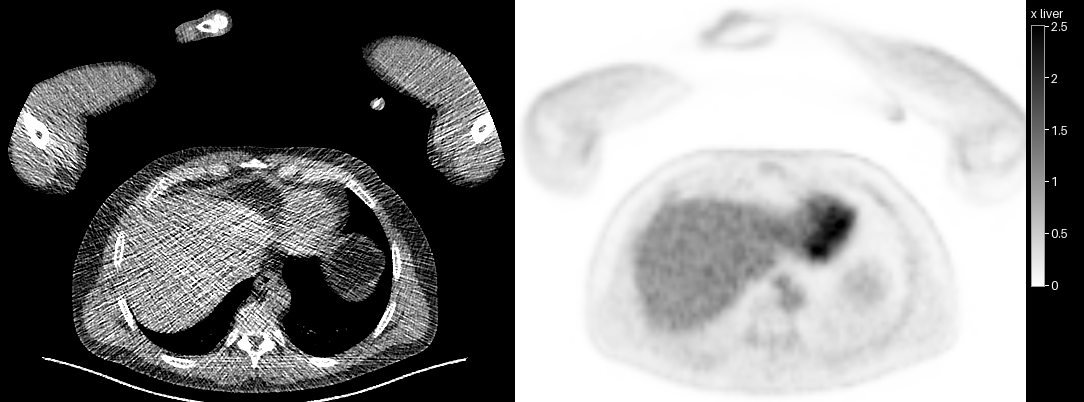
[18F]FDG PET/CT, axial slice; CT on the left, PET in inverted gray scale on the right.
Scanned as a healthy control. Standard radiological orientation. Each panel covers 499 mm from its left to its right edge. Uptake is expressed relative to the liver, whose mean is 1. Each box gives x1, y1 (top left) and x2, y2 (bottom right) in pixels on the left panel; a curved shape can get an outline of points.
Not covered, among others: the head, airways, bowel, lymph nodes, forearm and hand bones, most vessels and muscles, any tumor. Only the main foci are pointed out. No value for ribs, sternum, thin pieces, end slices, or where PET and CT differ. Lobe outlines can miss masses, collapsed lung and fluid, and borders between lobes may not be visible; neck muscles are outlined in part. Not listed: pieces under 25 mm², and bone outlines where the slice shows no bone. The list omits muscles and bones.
Level of the lung bases and upper abdomen.
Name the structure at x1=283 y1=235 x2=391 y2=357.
Left lower lobe, mean uptake 0.3 times the liver's.
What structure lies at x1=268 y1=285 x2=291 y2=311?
Aorta, mean uptake 0.9 times the liver's.
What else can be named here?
Inferior vena cava: x1=231 y1=259 x2=259 y2=280; mean uptake 1.0 times the liver's
Liver: x1=125 y1=193 x2=267 y2=329; here 1.1 times the whole liver's mean
Right ventricle: x1=279 y1=190 x2=322 y2=235; mean uptake 1.3 times the liver's
Myocardium: x1=287 y1=203 x2=338 y2=256; mean uptake 2.2 times the liver's
Right lower lobe: outline 251,278 250,294 237,305 225,334 204,354 175,354 149,340 137,323 162,333 191,327 207,316 235,284; mean uptake 0.3 times the liver's
Left upper lobe: x1=343 y1=189 x2=383 y2=238; mean uptake 0.2 times the liver's